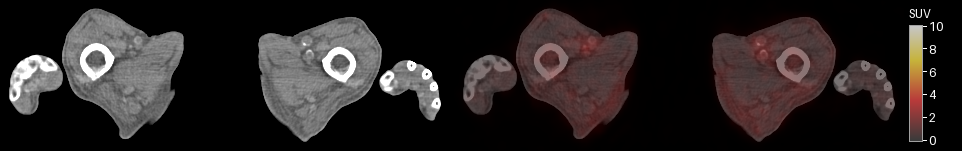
18F-FDG PET/CT, transverse slice; left: CT; right: fused PET/CT.
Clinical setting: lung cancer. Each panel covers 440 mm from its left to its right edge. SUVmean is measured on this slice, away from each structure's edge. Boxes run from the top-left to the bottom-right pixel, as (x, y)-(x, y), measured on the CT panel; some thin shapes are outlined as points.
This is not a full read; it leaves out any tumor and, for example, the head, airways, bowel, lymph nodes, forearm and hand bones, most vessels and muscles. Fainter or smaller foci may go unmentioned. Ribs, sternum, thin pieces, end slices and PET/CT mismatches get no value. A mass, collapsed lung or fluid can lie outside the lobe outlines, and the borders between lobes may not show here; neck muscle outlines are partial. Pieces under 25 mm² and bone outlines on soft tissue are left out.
Level of the upper thighs, below the pelvic bones.
On this slice:
Left gluteus maximus: (318, 89)-(345, 115); SUVmean about 0.9
Right gluteus maximus: (100, 89)-(111, 101)
Left femur: (322, 47)-(355, 81); SUVmean about 0.9
Right femur: (80, 43)-(113, 80); SUVmean about 0.9